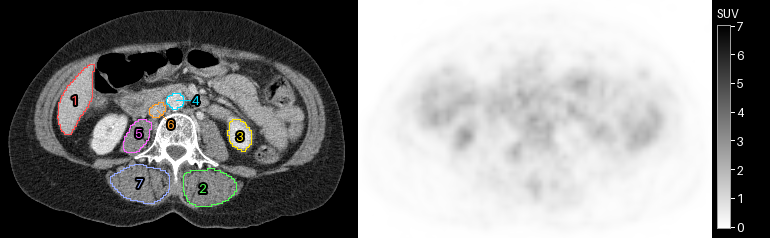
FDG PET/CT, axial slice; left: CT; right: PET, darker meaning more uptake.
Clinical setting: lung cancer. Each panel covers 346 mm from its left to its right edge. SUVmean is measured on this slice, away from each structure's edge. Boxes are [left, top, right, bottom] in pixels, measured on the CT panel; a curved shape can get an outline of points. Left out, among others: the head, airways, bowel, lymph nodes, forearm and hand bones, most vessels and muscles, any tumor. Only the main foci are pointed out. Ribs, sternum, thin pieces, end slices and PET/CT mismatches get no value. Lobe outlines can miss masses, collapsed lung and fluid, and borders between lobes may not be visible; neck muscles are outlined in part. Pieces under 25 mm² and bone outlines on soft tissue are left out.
The slice passes through the abdomen.
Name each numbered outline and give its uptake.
1: liver
2: left deep back muscles, SUVmean 0.7
3: left kidney
4: aorta, SUVmean 1.6
5: right psoas, SUVmean 0.7
6: inferior vena cava
7: right deep back muscles, SUVmean 0.6
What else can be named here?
Right kidney: [90, 113, 126, 154]
Stomach: [186, 48, 226, 75]; SUVmean 0.3
Left psoas: [201, 121, 226, 160]; SUVmean 0.6
Vertebra: [145, 113, 208, 182]; SUVmean 1.6